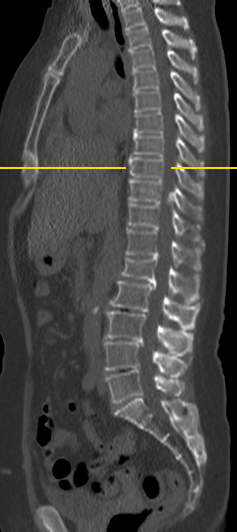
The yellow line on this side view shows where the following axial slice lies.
The line crosses the T9 vertebral body.
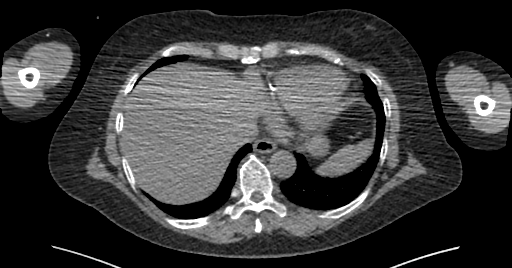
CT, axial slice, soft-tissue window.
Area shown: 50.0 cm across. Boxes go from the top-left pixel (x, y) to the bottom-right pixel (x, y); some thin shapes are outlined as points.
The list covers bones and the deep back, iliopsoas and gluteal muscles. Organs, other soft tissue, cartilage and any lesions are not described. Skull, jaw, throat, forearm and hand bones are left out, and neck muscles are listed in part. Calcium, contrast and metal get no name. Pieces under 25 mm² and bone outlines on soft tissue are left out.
| Structure | Location |
|---|---|
| part of T8 | (255, 220) to (260, 231) |
| T9 vertebra | (229, 155) to (285, 217) |
| left 5th rib | (334, 58) to (340, 64) |
| left 6th rib | (368, 71) to (380, 84) |
| left 7th rib | (383, 98) to (390, 116) |
| left 8th rib | (380, 138) to (387, 159) |
| left 9th rib | outline (366, 191) (367, 194) (364, 199) (347, 213) (337, 217) (320, 216) (348, 205) |
| right 6th rib | (124, 74) to (137, 91) |
| right 7th rib | (117, 114) to (122, 131) |
| right 8th rib | (123, 158) to (134, 188) |
| right 9th rib | (167, 217) to (209, 228) and (233, 190) to (239, 198) and (223, 205) to (231, 213) |
| sternum | (241, 48) to (259, 63) |
| left humerus | (474, 95) to (494, 115) |
| right humerus | (18, 67) to (39, 87) |
| left deep back muscles | (263, 212) to (311, 233) |
| right deep back muscles | (208, 214) to (253, 237) |